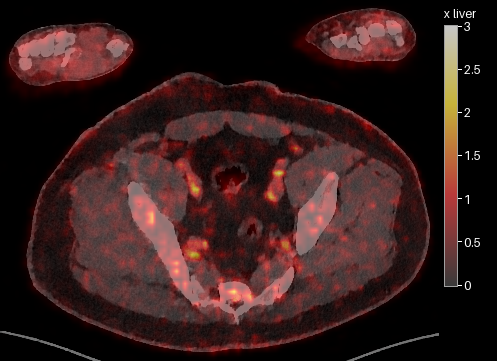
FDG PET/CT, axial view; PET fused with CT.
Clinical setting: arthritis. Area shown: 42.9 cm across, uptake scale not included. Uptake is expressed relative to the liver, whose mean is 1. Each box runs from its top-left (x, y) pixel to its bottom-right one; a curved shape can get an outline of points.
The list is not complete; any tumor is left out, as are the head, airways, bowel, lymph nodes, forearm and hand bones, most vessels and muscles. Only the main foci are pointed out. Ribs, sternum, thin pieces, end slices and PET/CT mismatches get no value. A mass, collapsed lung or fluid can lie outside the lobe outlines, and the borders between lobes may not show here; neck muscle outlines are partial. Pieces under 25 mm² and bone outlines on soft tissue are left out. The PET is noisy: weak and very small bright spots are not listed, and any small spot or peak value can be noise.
Pelvis.
On this slice:
Left external iliac artery: (274, 156) to (288, 175)
Right external iliac artery: (177, 159) to (190, 170)
Left external iliac vein: (268, 174) to (282, 199); mean uptake 0.8 times the liver's
Right external iliac vein: (188, 171) to (202, 196)
Left gluteus maximus: outline (379, 260) (384, 260) (382, 272) (361, 286) (295, 313) (283, 315) (279, 312) (283, 300) (309, 282); mean uptake 0.3 times the liver's
Right gluteus maximus: (74, 268) to (190, 319); mean uptake 0.2 times the liver's
Left gluteus medius: (316, 173) to (395, 267); mean uptake 0.3 times the liver's
Right gluteus medius: (74, 183) to (161, 276); mean uptake 0.3 times the liver's
Left gluteus minimus: (325, 174) to (359, 238); mean uptake 0.3 times the liver's
Right gluteus minimus: outline (111, 179) (122, 183) (128, 212) (150, 240) (150, 249) (126, 235) (114, 221) (108, 195) (108, 180); mean uptake 0.3 times the liver's
Left iliopsoas: (286, 145) to (352, 201); mean uptake 0.3 times the liver's
Right iliopsoas: (123, 154) to (184, 215); mean uptake 0.3 times the liver's
Left ilium: (296, 172) to (338, 255) and (280, 267) to (294, 295); mean uptake 0.5 times the liver's
Right ilium: outline (132, 181) (139, 184) (160, 214) (173, 225) (174, 237) (188, 273) (189, 297) (172, 280) (151, 239) (134, 220) (127, 192); mean uptake 0.7 times the liver's
Sacrum: (190, 278) to (279, 321); mean uptake 0.8 times the liver's